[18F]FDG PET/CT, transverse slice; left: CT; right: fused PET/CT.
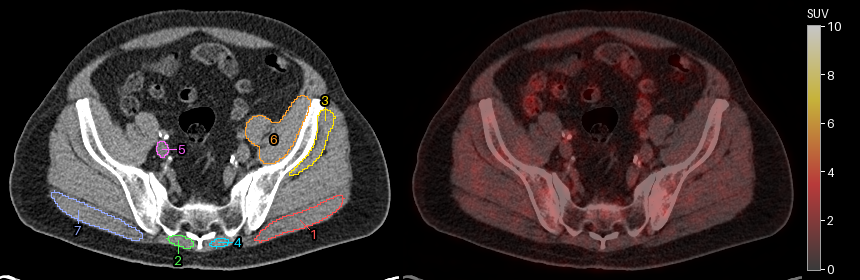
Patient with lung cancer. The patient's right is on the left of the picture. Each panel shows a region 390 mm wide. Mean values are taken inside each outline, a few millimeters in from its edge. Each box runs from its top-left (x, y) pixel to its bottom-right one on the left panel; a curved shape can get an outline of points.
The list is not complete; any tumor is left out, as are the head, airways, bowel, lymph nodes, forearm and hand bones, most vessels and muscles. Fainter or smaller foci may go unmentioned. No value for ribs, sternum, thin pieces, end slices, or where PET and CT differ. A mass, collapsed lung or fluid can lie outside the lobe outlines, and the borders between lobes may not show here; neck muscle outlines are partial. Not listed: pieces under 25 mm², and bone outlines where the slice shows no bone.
Pelvic level.
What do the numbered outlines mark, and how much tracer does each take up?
1: left gluteus maximus, SUVmean 0.8
2: right deep back muscles
3: left gluteus minimus, SUVmean 1.0
4: left deep back muscles
5: right iliac vein
6: left iliopsoas, SUVmean 0.8
7: right gluteus maximus, SUVmean 1.0
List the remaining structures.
Left iliac artery: (237, 130) to (244, 138)
Right iliac artery: (159, 130) to (167, 138)
Left iliac vein: (237, 144) to (250, 161)
Left gluteus medius: outline (336, 118) (342, 121) (347, 141) (347, 177) (344, 183) (285, 211) (274, 211) (272, 206) (280, 190) (326, 154); SUVmean 1.1
Right gluteus medius: (49, 121) to (127, 212); SUVmean 1.2
Right gluteus minimus: outline (69, 112) (76, 116) (79, 137) (85, 148) (107, 170) (107, 175) (86, 165) (75, 154) (66, 134) (65, 118); SUVmean 1.1
Right iliopsoas: (92, 104) to (156, 165); SUVmean 1.0
Left ilium: outline (313, 99) (321, 99) (324, 108) (316, 115) (312, 146) (282, 176) (261, 225) (249, 229) (245, 209) (249, 176) (262, 167) (275, 164) (293, 148); SUVmean 1.5
Right ilium: outline (85, 98) (101, 145) (126, 166) (136, 167) (148, 176) (148, 185) (156, 201) (156, 220) (151, 232) (137, 223) (119, 178) (95, 160) (85, 146) (79, 110) (75, 106) (79, 99); SUVmean 1.5
Sacrum: (151, 178) to (248, 248); SUVmean 1.1